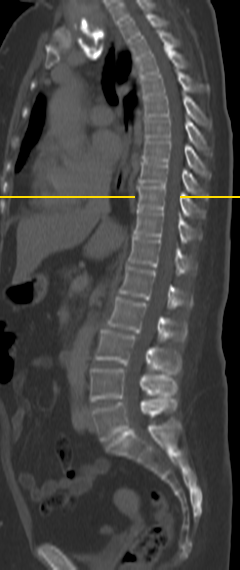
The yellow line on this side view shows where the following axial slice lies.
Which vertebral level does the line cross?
Level: T10.
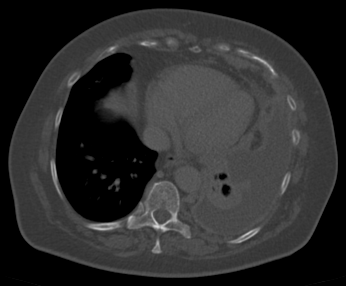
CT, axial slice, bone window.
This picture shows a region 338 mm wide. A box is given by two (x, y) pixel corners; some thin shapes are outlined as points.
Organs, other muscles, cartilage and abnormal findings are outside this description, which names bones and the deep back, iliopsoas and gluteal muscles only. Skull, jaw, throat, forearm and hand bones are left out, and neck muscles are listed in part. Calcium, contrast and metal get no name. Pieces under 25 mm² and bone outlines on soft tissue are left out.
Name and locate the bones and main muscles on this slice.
| Structure | Location |
|---|---|
| part of T9 | (152, 239)-(160, 253) |
| T10 vertebra | (129, 182)-(191, 238) |
| left 6th rib | (272, 70)-(276, 77) |
| left 7th rib | (288, 97)-(296, 110) |
| left 8th rib | (292, 129)-(299, 145) |
| left 9th rib | (280, 174)-(290, 194) |
| left 10th rib | (228, 227)-(259, 242) |
| right 6th rib | (98, 47)-(114, 59) |
| right 7th rib | (68, 74)-(79, 86) |
| right 8th rib | (55, 109)-(62, 128) |
| right 9th rib | (51, 160)-(62, 199) |
| right 10th rib | outline (141, 204) (143, 210) (127, 225) (123, 224) (108, 230) (97, 230) (88, 226) (89, 224) (114, 223) (115, 221) (124, 222) (136, 212) |
| left deep back muscles | (163, 234)-(207, 254) |
| right deep back muscles | (108, 231)-(151, 250) |